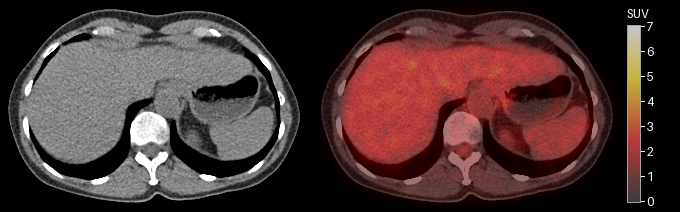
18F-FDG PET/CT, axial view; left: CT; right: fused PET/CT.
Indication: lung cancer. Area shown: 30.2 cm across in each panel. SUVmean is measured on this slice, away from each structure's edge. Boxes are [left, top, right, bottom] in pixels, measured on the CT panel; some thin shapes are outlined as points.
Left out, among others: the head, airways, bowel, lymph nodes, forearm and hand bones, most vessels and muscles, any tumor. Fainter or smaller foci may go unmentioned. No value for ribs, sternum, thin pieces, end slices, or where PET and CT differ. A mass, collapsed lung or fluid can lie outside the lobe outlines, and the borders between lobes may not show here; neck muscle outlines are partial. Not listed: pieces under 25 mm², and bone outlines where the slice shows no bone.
Level of the lung bases and upper abdomen.
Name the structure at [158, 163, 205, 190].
Left deep back muscles, SUVmean 0.9.
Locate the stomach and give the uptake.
At [171, 69, 259, 124]; SUVmean 0.9.
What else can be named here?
Vertebrae (parts of two levels): [131, 112, 166, 145] and [135, 152, 143, 157] and outline 161,155 166,155 165,161 160,162 154,168 156,184 151,184 149,182 151,181 151,174 145,165 137,161 137,158 146,158 151,162
Left ribs: [258, 54, 270, 68] and [278, 92, 283, 104] and [278, 121, 283, 137] and [249, 160, 262, 171] and [201, 175, 216, 179]
Right lower lobe: outline 140,101 146,102 131,118 125,156 113,170 102,176 86,179 61,173 44,161 35,145 34,140 44,154 63,165 85,166 96,162 118,147 123,139 127,115 and [44, 52, 53, 62]
Inferior vena cava: [129, 89, 137, 97]
Spleen: [209, 106, 273, 159]; SUVmean 1.9
Right ribs: [44, 43, 57, 56] and [26, 80, 33, 93] and [23, 117, 28, 136] and [43, 163, 60, 176] and [91, 177, 106, 184]
Aorta: [154, 91, 180, 116]; SUVmean 1.8
Liver: [30, 41, 248, 164]; SUVmean 2.4
Left kidney: [186, 129, 199, 142]
Left lower lobe: outline 172,126 184,146 221,163 242,162 254,157 269,144 277,131 277,134 267,153 256,164 237,173 217,176 195,170 175,153 171,144 and [248, 54, 276, 94]; SUVmean 0.4
Right deep back muscles: [106, 165, 146, 193]; SUVmean 0.8